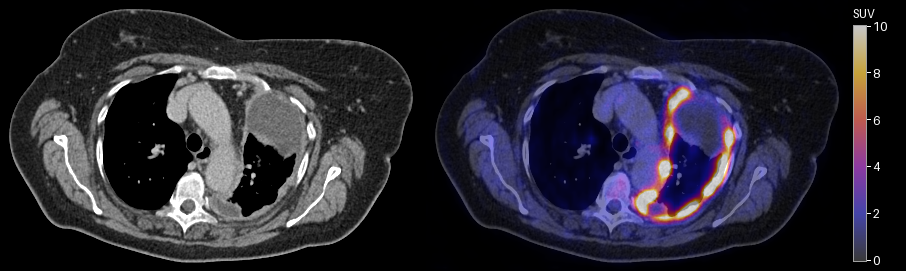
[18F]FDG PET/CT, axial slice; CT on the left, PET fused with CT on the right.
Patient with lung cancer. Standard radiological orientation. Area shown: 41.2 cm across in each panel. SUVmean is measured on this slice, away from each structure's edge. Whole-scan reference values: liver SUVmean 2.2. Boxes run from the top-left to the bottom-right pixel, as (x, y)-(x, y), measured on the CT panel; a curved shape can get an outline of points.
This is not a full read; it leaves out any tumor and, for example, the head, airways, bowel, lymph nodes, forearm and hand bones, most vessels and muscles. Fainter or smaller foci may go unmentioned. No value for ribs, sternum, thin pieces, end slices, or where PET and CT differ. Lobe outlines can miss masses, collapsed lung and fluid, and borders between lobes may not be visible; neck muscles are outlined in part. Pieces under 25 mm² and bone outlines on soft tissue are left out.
Thoracic level.
Left upper lobe (235, 136)-(285, 208): SUVmean 1.4, below the liver. Right upper lobe (102, 74)-(191, 209): SUVmean 0.6, well below the liver. The aorta is at (189, 90)-(235, 192), SUVmean 1.5, below the liver. The left deep back muscles are at (189, 224)-(222, 240), SUVmean 1.2. Right deep back muscles, (149, 219)-(180, 236), SUVmean 0.9. The left scapula is at outline (333, 166) (339, 168) (340, 171) (327, 183) (320, 199) (303, 216) (288, 226) (287, 223) (290, 220) (301, 215) (320, 195) (327, 173). Right scapula: outline (59, 135) (66, 137) (70, 167) (78, 181) (91, 193) (100, 213) (94, 210) (89, 195) (70, 173) (65, 162) (64, 149) (54, 140) (54, 137). The sternum is at (205, 67)-(236, 78). Vertebrae (parts of two levels), (193, 173)-(201, 181) and outline (188, 176) (201, 182) (201, 209) (216, 223) (194, 221) (184, 231) (175, 218) (169, 215) (159, 217) (156, 213) (173, 206) (177, 182), SUVmean 1.7. Right ribs: (158, 67)-(178, 73) and (109, 80)-(128, 95) and (98, 107)-(106, 123) and (96, 140)-(103, 178) and (170, 195)-(173, 205). Left ribs: (264, 82)-(269, 89) and (290, 97)-(305, 112) and (307, 124)-(314, 139) and (296, 154)-(306, 184) and (204, 199)-(207, 207).
An area of increased uptake lies in the chest, left of the midline, next to the left upper lobe and the aorta, covering (204, 85)-(310, 224); peak above SUV 10, the top of the scale.